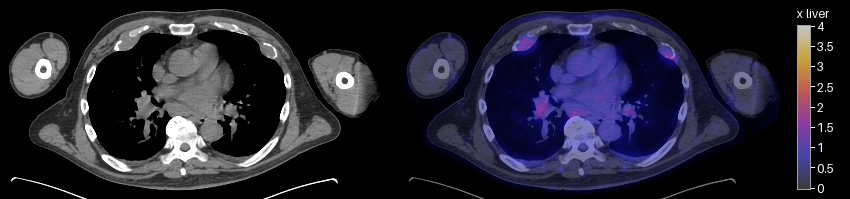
PET/CT with FDG, transverse slice; CT on the left, PET fused with CT on the right.
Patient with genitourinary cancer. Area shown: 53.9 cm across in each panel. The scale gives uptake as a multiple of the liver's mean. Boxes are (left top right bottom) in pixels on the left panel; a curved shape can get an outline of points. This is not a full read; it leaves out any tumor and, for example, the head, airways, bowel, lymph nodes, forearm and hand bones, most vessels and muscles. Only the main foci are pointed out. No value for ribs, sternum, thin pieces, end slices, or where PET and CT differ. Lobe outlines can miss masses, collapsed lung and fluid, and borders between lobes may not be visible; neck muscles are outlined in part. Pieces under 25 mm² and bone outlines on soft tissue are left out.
Chest.
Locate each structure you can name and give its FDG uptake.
On this slice:
- Left lower lobe: (211 113 277 157); mean uptake 0.5 times the liver's
- Right lower lobe: (88 102 169 160); mean uptake 0.4 times the liver's
- Right middle lobe: (88 75 154 108); mean uptake 0.3 times the liver's
- Left upper lobe: (198 32 284 121); mean uptake 0.3 times the liver's
- Right upper lobe: (96 35 179 84); mean uptake 0.3 times the liver's
- Left atrium: (182 85 214 109); mean uptake 0.9 times the liver's
- Aorta: (168 50 194 75) and (200 121 222 142); mean uptake 0.9 times the liver's
- Pulmonary artery: (194 45 216 76); mean uptake 0.8 times the liver's
- Left deep back muscles: (188 159 217 171); mean uptake 0.3 times the liver's
- Right deep back muscles: (154 159 180 175); mean uptake 0.3 times the liver's
- Left humerus: (335 72 353 88); mean uptake 0.2 times the liver's
- Right humerus: (35 59 51 78); mean uptake 0.2 times the liver's
- Sternum: (169 23 194 34)
- Vertebrae (parts of two levels): (161 124 207 162) and (181 168 184 173); mean uptake 0.6 times the liver's
- Right ribs: (129 32 134 35) and (115 41 120 50) and (87 66 94 82) and (81 100 88 113) and (86 125 96 141) and (165 140 171 148) and (102 155 131 170)
- Left ribs: (232 25 247 34) and (264 43 277 57) and (284 75 290 88) and (280 103 287 122) and (198 138 204 146) and outline 275,138 277,138 277,141 261,158 247,166 238,165 257,154
There is a focus of increased uptake in the chest, right of the midline (peak uptake 1.6 times the liver's mean), at (140 106 148 114). Focal uptake in the chest, right of the midline, next to a right rib, at (121 40 128 48): peak uptake 1.4 times the liver's mean.